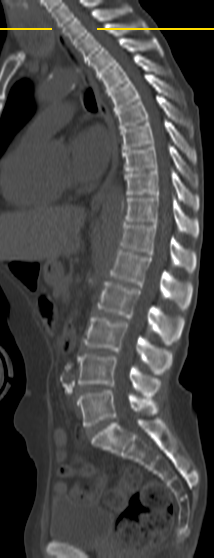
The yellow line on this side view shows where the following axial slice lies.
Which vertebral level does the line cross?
The line crosses the T2 vertebral body.
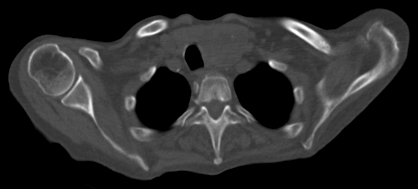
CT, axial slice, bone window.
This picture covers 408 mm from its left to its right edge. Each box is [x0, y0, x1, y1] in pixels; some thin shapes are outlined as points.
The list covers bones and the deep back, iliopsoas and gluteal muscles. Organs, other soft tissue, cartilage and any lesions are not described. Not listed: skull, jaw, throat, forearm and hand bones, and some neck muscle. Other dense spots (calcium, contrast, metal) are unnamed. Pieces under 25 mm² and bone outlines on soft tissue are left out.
On this slice:
T2 vertebra: [198, 77, 231, 101]
Part of T3: outline 227,105 245,122 230,122 223,128 219,140 220,162 215,164 217,156 207,126 186,125 186,122 200,111 201,106 205,106 208,115 216,120
Left 1st rib: [269, 60, 286, 70]
Left 2nd rib: [294, 88, 302, 102]
Left 3rd rib: [283, 123, 302, 138] and [235, 106, 252, 120]
Right 1st rib: [141, 66, 156, 81]
Right 2nd rib: [126, 96, 134, 110]
Right 3rd rib: [130, 128, 153, 141] and [175, 101, 198, 124]
Left clavicle: outline 281,19 298,22 328,41 351,46 351,49 328,55 281,25 and [357, 37, 367, 47]
Right clavicle: [135, 20, 168, 37]
Right humerus: [27, 43, 75, 96]
Left scapula: outline 376,22 394,37 398,47 396,60 380,76 344,99 316,130 310,147 307,147 306,142 323,111 324,103 318,100 320,95 315,89 317,83 323,79 332,87 330,94 336,97 355,78 375,65 378,53 366,35
Right scapula: outline 79,74 92,87 97,123 120,143 118,146 123,144 135,151 148,170 142,170 143,167 132,157 111,152 113,145 99,131 93,119 61,101 and [80, 47, 101, 69]
Left deep back muscles: [223, 126, 249, 153]
Right deep back muscles: [180, 126, 211, 156]